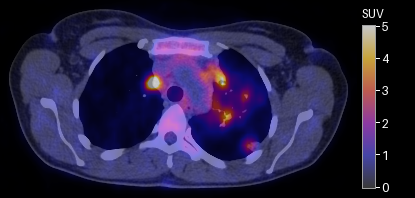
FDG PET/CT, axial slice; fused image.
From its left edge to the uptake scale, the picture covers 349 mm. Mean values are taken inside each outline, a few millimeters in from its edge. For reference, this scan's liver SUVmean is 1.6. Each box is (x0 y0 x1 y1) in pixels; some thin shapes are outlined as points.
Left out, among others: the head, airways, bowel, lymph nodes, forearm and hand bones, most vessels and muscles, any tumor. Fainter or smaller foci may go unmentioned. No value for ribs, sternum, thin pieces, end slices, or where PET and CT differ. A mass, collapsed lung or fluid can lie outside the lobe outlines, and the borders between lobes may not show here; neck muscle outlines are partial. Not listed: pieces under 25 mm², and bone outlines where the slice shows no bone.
Thoracic level.
On this slice:
Left upper lobe: (189 51 270 159); SUVmean about 0.7, below the liver
Right upper lobe: (80 44 162 148); SUVmean about 0.4 outside the focus, well below the liver
Aorta: (180 66 210 107); SUVmean about 1.1, below the liver
Left deep back muscles: (174 152 202 173); SUVmean about 0.6
Right deep back muscles: (133 149 165 170); SUVmean about 0.7
Left scapula: outline 307,110 311,110 311,116 298,125 292,142 277,158 271,171 268,172 275,157 291,139 298,115
Right scapula: outline 42,98 51,99 54,102 60,130 83,164 77,163 74,153 61,138 56,116 50,108 41,103
Sternum: (153 37 209 55)
Vertebrae (parts of two levels): (170 106 183 116) and outline 169,110 185,119 183,141 196,151 199,159 192,159 182,148 173,152 159,147 140,148 141,143 157,138 158,123 and (167 156 171 165)
Right ribs: (137 40 149 47) and (89 52 104 74) and (74 100 78 117) and (152 125 157 133) and (79 135 90 148) and (102 149 122 159)
Left ribs: (259 68 270 90) and (270 117 276 136) and outline 188,128 195,143 209,155 218,158 222,163 222,167 211,164 201,157 198,151 187,141 185,133 and (246 151 259 162)
There is a focus of increased uptake at the edge of the right upper lobe (peak over SUV 5, where the scale ends), at (145 74 163 90). There is a focus of increased uptake in the chest, left of the midline, next to the left upper lobe and the aorta (peak over SUV 5, where the scale ends), at (204 66 227 89). Focal uptake in the left lung field, in or next to the left upper lobe, at (214 100 233 123): peak SUV 4.2 in this picture. There is a focus of increased uptake in the left lung field, in or next to the left upper lobe (peak SUV 2.9 in this picture), at (242 93 248 100).